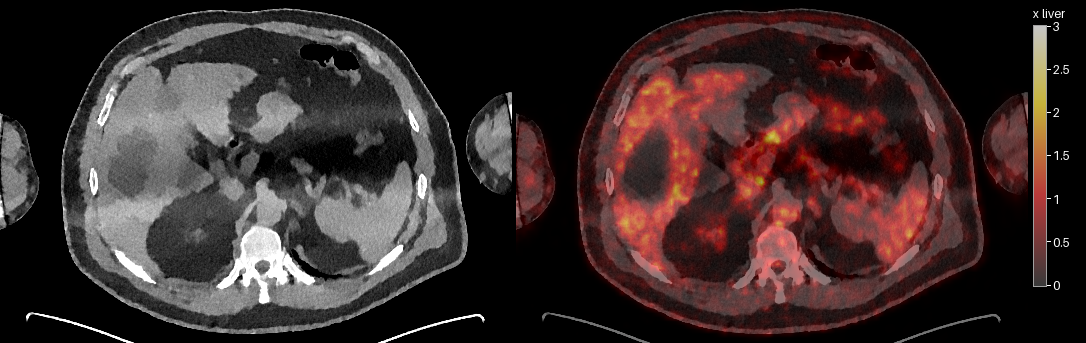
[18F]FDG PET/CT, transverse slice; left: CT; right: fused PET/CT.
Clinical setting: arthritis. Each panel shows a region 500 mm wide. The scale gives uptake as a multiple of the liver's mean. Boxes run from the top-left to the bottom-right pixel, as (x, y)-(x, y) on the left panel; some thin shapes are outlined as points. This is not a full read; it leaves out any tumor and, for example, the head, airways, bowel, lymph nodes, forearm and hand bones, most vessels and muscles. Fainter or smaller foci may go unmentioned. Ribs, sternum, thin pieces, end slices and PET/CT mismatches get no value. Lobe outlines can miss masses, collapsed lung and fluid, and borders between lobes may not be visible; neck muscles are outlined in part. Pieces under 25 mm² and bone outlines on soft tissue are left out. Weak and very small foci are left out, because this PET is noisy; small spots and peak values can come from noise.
Abdomen.
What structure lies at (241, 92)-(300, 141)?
Stomach, mean uptake 0.8 times the liver's; in or next to it: peak uptake 2.4 times the liver's mean.
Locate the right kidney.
At (187, 227)-(201, 236).
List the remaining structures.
Left ribs: (409, 111)-(417, 130) and (418, 174)-(427, 196) and (369, 245)-(402, 273) and outline (285, 255) (300, 271) (313, 277) (315, 282) (308, 284) (293, 275) (283, 263)
Aorta: (256, 194)-(281, 224); mean uptake 1.0 times the liver's
Left deep back muscles: (269, 282)-(340, 307); mean uptake 0.3 times the liver's
Pancreas: (290, 158)-(312, 174)
Portal and splenic vein: (344, 182)-(372, 198) and (210, 159)-(225, 172)
Right deep back muscles: (194, 283)-(259, 310); mean uptake 0.3 times the liver's
Left adrenal gland: (292, 199)-(303, 215)
Right ribs: (98, 94)-(113, 125) and (91, 168)-(97, 193) and outline (115, 249) (120, 251) (126, 259) (139, 266) (143, 273) (154, 282) (146, 281) (126, 267) (115, 255) and (216, 260)-(242, 288)
Left lower lobe: (301, 262)-(321, 275)
Spleen: (315, 162)-(412, 261); mean uptake 0.8 times the liver's
Liver: (99, 62)-(256, 267) and (242, 155)-(257, 172) and (256, 94)-(267, 113); mean uptake on this slice 0.8 times the whole liver's mean
Vertebrae (parts of two levels): (239, 227)-(289, 286) and (259, 284)-(269, 303); mean uptake 0.7 times the liver's
Inferior vena cava: (219, 179)-(243, 200); mean uptake 1.2 times the liver's